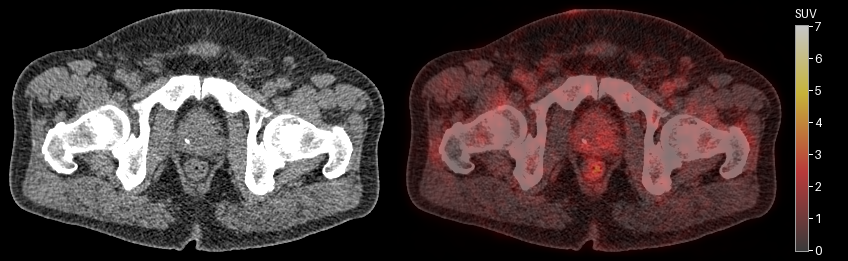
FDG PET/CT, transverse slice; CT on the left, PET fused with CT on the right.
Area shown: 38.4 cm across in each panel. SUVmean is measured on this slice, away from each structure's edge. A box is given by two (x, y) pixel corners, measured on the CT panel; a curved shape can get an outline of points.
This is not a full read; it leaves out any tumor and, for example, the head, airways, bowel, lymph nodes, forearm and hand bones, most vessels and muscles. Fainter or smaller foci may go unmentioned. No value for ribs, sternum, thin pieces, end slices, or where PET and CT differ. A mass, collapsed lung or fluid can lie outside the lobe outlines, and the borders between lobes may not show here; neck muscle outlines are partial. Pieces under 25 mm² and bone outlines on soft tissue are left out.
The slice passes through the pelvis.
| Structure | Location | Uptake |
|---|---|---|
| left femoral artery | (277, 77)-(290, 88) | - |
| right femoral artery | (114, 69)-(125, 79) | - |
| left femoral vein | (262, 80)-(276, 96) | - |
| right femoral vein | (125, 72)-(139, 87) | - |
| left gluteus maximus | (219, 177)-(358, 232) | SUVmean 0.6 |
| right gluteus maximus | (28, 171)-(170, 227) | SUVmean 0.6 |
| left iliopsoas | (287, 86)-(323, 122) | SUVmean 1.0 |
| right iliopsoas | (82, 76)-(110, 102) | SUVmean 0.9 |
| left acetabulum, ischium and pubic bone | outline (208, 77) (227, 80) (270, 112) (262, 117) (255, 138) (284, 160) (282, 167) (273, 173) (272, 190) (254, 195) (248, 188) (245, 173) (250, 117) (244, 110) (223, 110) (213, 96) (203, 96) (202, 85) | SUVmean 1.0 |
| right acetabulum, ischium and pubic bone | outline (176, 76) (195, 76) (198, 93) (185, 99) (176, 110) (159, 102) (150, 108) (146, 172) (139, 184) (126, 190) (116, 173) (119, 160) (113, 149) (131, 137) (139, 136) (140, 116) (134, 103) (147, 99) | SUVmean 1.0 |
| left femur | (263, 113)-(352, 178) | SUVmean 0.9 |
| right femur | (42, 104)-(130, 173) | SUVmean 0.9 |